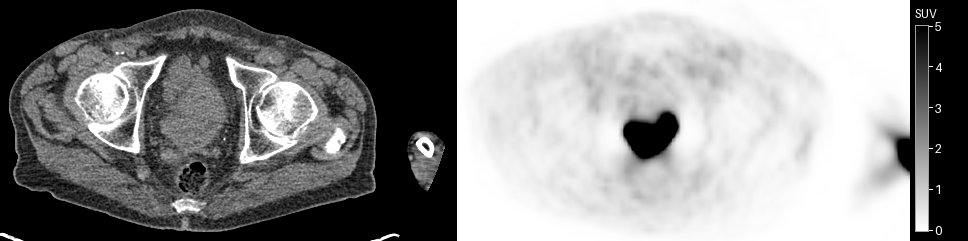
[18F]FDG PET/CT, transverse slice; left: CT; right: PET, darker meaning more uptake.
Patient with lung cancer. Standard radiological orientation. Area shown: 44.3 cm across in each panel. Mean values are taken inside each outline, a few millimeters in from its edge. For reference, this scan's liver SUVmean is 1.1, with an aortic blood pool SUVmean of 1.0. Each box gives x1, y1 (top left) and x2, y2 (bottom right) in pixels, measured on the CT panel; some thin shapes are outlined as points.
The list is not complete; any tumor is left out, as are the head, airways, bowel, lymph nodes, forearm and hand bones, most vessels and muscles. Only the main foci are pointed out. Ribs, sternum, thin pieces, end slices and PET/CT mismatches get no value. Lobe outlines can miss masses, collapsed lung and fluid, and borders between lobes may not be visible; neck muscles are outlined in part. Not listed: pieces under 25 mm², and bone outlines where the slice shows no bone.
The slice passes through the pelvis.
The urinary bladder is at x1=161 y1=71 x2=226 y2=139, peak above SUV 5, the top of the scale. Left femoral artery: x1=269 y1=51 x2=283 y2=64. The right femoral artery is at x1=112 y1=42 x2=123 y2=53. Left femoral vein at x1=255 y1=50 x2=268 y2=64. The right femoral vein is at x1=124 y1=45 x2=136 y2=56. The left gluteus maximus is at x1=212 y1=160 x2=351 y2=213, SUVmean 0.4. The right gluteus maximus is at outline 41,142 91,154 142,183 159,197 162,212 151,215 124,206 50,170 38,156 37,148, SUVmean 0.4. Right gluteus medius, x1=24 y1=100 x2=57 y2=138, SUVmean 0.5. The right gluteus minimus is at outline 52,97 60,115 72,125 83,128 85,135 63,129 50,121 46,110. Left iliopsoas, x1=289 y1=59 x2=319 y2=82, SUVmean 0.6. The right iliopsoas is at x1=74 y1=45 x2=109 y2=65, SUVmean 0.6. The left ilium, acetabulum and superior pubic ramus are at x1=226 y1=56 x2=294 y2=162, SUVmean 0.7. Right ilium, acetabulum and superior pubic ramus, x1=89 y1=54 x2=166 y2=152, SUVmean 0.8. Coccyx or lowest sacrum at x1=174 y1=199 x2=199 y2=212. Left femur x1=256 y1=81 x2=319 y2=140 and x1=324 y1=125 x2=345 y2=154: SUVmean 0.3. Right femur, x1=75 y1=71 x2=129 y2=123, SUVmean 0.4.
On PET there is increased uptake at x1=166 y1=112 x2=221 y2=158, in or next to the urinary bladder (peak above SUV 5, the top of the scale).
A focus of increased uptake lies at the level of the pelvis, 26 cm left of the midline, at x1=439 y1=138 x2=452 y2=171; peak above SUV 5, the top of the scale.